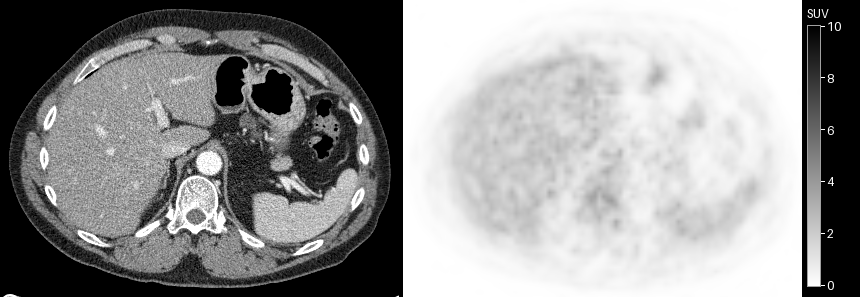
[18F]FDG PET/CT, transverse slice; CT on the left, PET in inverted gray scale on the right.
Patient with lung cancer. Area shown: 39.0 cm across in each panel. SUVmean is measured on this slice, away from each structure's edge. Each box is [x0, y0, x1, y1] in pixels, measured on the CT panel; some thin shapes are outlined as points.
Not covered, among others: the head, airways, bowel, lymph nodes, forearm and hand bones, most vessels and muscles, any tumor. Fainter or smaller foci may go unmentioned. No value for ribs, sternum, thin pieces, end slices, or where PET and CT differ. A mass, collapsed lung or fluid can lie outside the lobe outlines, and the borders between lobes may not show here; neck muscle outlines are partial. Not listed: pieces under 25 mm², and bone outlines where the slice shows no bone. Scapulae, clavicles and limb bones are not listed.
Abdomen.
| Structure | Location | Uptake |
|---|---|---|
| right adrenal gland | [162, 163, 169, 188] | - |
| liver | [48, 53, 226, 236] | SUVmean 2.0 |
| pancreas | [274, 158, 287, 168] | - |
| spleen | [253, 169, 357, 242] | SUVmean 1.9, similar to the liver |
| stomach | [213, 55, 306, 154] | SUVmean 0.8, below the liver |
| aorta | [196, 150, 221, 174] | SUVmean 2.1, similar to the liver |
| inferior vena cava | [162, 140, 189, 157] | SUVmean 2.0, similar to the liver |
| portal and splenic vein | [151, 98, 169, 128] and [281, 176, 313, 195] | - |
| left deep back muscles | [201, 235, 267, 274] | SUVmean 0.8 |
| right deep back muscles | [117, 232, 189, 268] | SUVmean 0.8 |
| vertebra | [168, 176, 226, 232] | SUVmean 2.6 |
| right ribs | [74, 59, 96, 82] and [44, 107, 55, 129] and [40, 149, 47, 169] and [45, 186, 55, 205] and [166, 209, 173, 218] and [136, 221, 159, 236] and [79, 230, 109, 246] | - |
| left ribs | [350, 104, 361, 123] and [361, 146, 367, 163] and [351, 189, 363, 209] and [218, 212, 225, 223] and [239, 230, 263, 246] and [293, 240, 321, 254] | - |